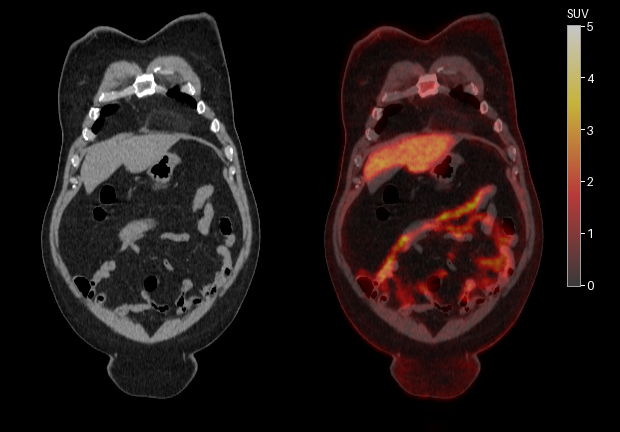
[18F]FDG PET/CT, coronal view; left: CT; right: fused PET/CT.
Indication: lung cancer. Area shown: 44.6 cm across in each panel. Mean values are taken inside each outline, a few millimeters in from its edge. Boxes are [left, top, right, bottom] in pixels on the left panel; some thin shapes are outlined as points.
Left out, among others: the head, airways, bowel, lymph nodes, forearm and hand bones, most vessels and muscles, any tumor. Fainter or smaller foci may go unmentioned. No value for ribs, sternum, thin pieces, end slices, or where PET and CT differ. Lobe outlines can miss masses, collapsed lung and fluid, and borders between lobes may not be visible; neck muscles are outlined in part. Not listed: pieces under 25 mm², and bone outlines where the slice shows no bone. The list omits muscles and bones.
The plane lies in the front part of the trunk.
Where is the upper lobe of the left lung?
Outline 171,89 177,89 178,93 183,93 192,98 196,103 196,106 192,106 185,100 177,99 174,95 170,95 168,91.
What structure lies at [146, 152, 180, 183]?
Stomach with its contents, mean SUV 0.6, well below the liver.
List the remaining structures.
Middle lobe of the right lung: outline 107,105 115,105 115,107 114,108 114,109 113,109 112,110 112,111 111,111 110,112 110,113 106,113 105,114 103,114 102,115 102,116 101,116 100,117 100,118 101,119 103,119 103,123 102,124 102,125 101,125 100,126 100,127 97,129 96,132 93,132 93,131 92,130 92,126 93,125 93,124 94,124 95,123 95,122 97,120 97,119 99,119 100,118 100,117 101,116 101,110 102,110 104,107 106,107 107,106
Liver: [80, 133, 178, 193]; mean SUV 2.1